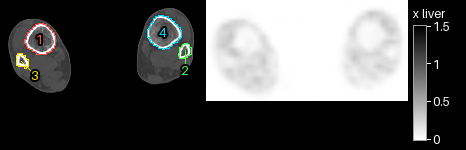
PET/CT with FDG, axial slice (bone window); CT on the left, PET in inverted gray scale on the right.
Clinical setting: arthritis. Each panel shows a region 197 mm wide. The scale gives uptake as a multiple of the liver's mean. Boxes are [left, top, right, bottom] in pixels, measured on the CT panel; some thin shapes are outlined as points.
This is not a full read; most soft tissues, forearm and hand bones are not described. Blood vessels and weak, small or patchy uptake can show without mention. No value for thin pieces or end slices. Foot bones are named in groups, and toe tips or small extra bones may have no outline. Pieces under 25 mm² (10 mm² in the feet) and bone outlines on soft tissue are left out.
The slice passes through the lower legs.
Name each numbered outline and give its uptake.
1: right tibia, about 0.1 x liver
2: left fibula
3: right fibula
4: left tibia, about 0.1 x liver